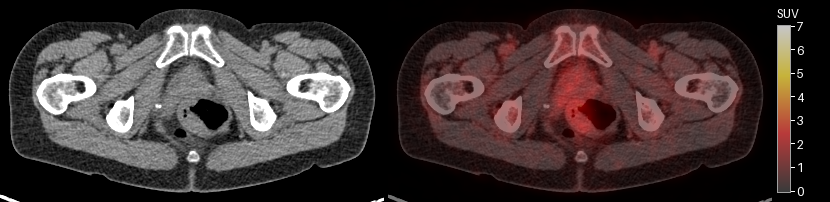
18F-FDG PET/CT, axial slice; left: CT; right: fused PET/CT.
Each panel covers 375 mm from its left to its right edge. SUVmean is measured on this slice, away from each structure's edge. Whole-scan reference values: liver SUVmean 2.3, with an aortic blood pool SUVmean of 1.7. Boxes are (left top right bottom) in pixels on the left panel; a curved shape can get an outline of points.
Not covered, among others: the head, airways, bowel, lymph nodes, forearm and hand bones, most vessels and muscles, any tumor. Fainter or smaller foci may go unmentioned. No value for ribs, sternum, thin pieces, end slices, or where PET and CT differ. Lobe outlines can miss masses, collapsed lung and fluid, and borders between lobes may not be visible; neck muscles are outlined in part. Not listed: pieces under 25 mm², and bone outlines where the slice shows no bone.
Pelvis.
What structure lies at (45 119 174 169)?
Right gluteus maximus, SUVmean 0.5.
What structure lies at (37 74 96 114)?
Right femur, SUVmean 0.7.
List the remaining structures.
Left iliopsoas: (278 51 303 70); SUVmean 0.8
Left gluteus maximus: (210 116 343 170); SUVmean 0.5
Left femur: (286 72 349 112); SUVmean 0.7
Right ischium: (107 96 134 132); SUVmean 1.2
Left pubic bone: (190 26 223 67); SUVmean 1.3
Left ischium: (249 93 275 130); SUVmean 1.1
Right iliopsoas: (78 51 107 73); SUVmean 0.6
Coccyx or lowest sacrum: (189 151 197 161)
Right pubic bone: (156 26 186 67); SUVmean 1.4